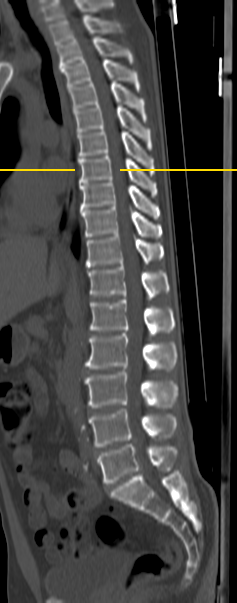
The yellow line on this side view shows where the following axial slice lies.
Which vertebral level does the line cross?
The line crosses the T8 vertebral body.
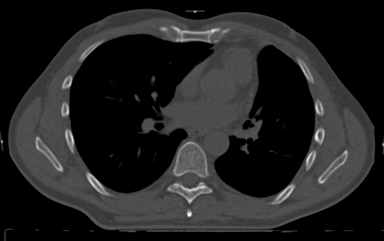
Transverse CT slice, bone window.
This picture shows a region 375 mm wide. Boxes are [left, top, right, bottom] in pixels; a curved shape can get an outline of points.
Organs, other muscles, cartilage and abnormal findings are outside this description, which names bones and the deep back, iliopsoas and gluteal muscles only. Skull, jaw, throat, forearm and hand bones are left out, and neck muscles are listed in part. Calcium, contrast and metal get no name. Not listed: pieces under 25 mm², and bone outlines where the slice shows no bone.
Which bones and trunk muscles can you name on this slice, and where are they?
[{"structure": "part of T7", "location": "[187, 210, 190, 217]"}, {"structure": "T8 vertebra", "location": "[173, 142, 207, 177] and [167, 184, 212, 203]"}, {"structure": "left 4th rib", "location": "[298, 59, 312, 82]"}, {"structure": "left 5th rib", "location": "[315, 100, 323, 115]"}, {"structure": "left 6th rib", "location": "[315, 128, 323, 144]"}, {"structure": "left 7th rib", "location": "[306, 151, 314, 170]"}, {"structure": "left 8th rib", "location": "[270, 185, 294, 204]"}, {"structure": "right 4th rib", "location": "[79, 42, 100, 61]"}, {"structure": "right 5th rib", "location": "[63, 76, 71, 88]"}, {"structure": "right 6th rib", "location": "[61, 103, 68, 116]"}, {"structure": "right 7th rib", "location": "[66, 129, 74, 153]"}, {"structure": "right 8th rib", "location": "[87, 173, 112, 196]"}, {"structure": "sternum", "location": "[180, 29, 209, 41]"}, {"structure": "left scapula", "location": "[318, 151, 347, 182]"}, {"structure": "right scapula", "location": "[35, 137, 62, 170]"}, {"structure": "left deep back muscles", "location": "[195, 196, 243, 216]"}, {"structure": "right deep back muscles", "location": "[143, 194, 183, 215]"}]